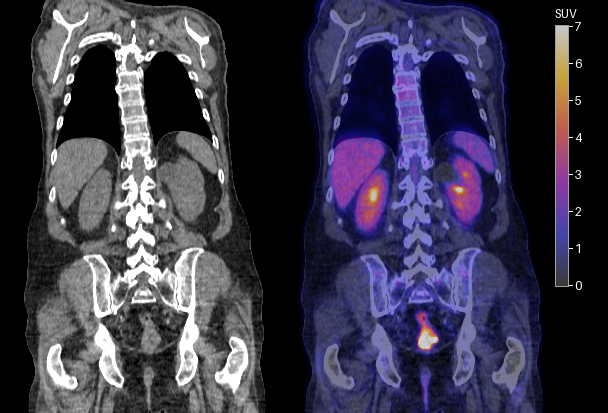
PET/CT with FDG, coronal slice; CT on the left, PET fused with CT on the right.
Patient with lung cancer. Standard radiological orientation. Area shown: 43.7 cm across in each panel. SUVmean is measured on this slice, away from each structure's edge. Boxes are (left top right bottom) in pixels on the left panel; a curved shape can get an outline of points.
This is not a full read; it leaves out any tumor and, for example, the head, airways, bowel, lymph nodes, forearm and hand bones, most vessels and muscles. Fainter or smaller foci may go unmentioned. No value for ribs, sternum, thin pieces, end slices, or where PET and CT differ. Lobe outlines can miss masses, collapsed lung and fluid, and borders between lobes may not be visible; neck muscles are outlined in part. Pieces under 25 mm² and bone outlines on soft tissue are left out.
The plane lies in the back part of the trunk.
Left kidney, (164 156 205 220), SUVmean about 2.9. Right kidney (78 169 111 229): SUVmean about 3.7. Liver, (53 139 106 208), SUVmean about 2.7. The left lower lobe is at (145 53 211 143), SUVmean about 0.5. Right lower lobe (57 46 119 152): SUVmean about 0.6. The right upper lobe is at (82 46 100 57). Spleen (175 132 216 173): SUVmean about 2.1. Left deep back muscles (136 25 156 48) and (150 225 163 233) and (155 244 165 250): SUVmean about 0.8. Right deep back muscles (112 19 130 43) and (117 248 125 254): SUVmean about 0.8. Right gluteus maximus, (40 301 69 345) and (68 395 85 412), SUVmean about 0.5. The left gluteus medius is at (197 253 246 333), SUVmean about 0.7. Right gluteus medius, (57 258 90 312), SUVmean about 0.6. Left ilium and ischium (175 248 202 386): SUVmean about 1.0. The right ilium is at (83 255 110 317), SUVmean about 1.2. Right hip bone (94 323 122 387): SUVmean about 0.8. Sacrum, (149 269 176 308) and (109 274 135 310) and (131 288 154 301), SUVmean about 1.3. Left femur (215 336 246 391): SUVmean about 0.3. Right femur (47 344 76 389): SUVmean about 0.3. The left scapula is at outline 185,19 186,25 192,32 196,33 199,37 207,37 207,41 201,46 200,51 204,62 203,66 200,57 200,47 187,32. The right scapula is at outline 54,11 58,11 63,20 69,25 78,23 86,14 84,22 74,27 70,32 55,80 53,80 54,74 62,47 67,39 67,30 63,25 56,22 53,15, SUVmean about 0.8. The vertebrae (parts of 15 levels) are at (131 21 134 27) and (131 35 135 43) and (114 35 140 53) and (148 40 152 46) and (119 53 125 69) and (134 54 143 62) and (116 72 140 87) and (117 88 142 104) and (120 104 146 120) and (122 120 148 138) and (124 137 149 155) and (144 156 149 168) and (126 158 131 169) and (122 176 136 201) and (140 176 154 201) and outline 128,192 130,193 130,205 133,209 135,208 137,204 139,204 139,205 142,207 144,207 146,205 146,202 147,201 147,193 149,193 150,195 150,198 152,199 154,202 155,202 155,203 148,203 147,205 145,206 146,207 146,215 147,216 147,219 146,220 143,220 140,215 137,215 136,216 136,220 133,226 131,226 131,223 130,222 130,211 131,210 131,206 130,205 123,205 122,206 120,206 119,208 116,208 115,206 115,204 116,202 123,202 124,201 124,200 126,198 128,194 and (158 200 163 206) and (126 213 130 226) and (148 214 152 222) and (166 221 170 227) and (112 225 114 231) and (130 225 149 243) and (150 235 154 245) and (126 237 131 247) and (130 246 151 266) and (153 255 157 263) and (126 258 128 264) and (129 264 154 277), SUVmean about 1.8. The right ribs are at (79 33 112 46) and (115 49 119 61) and (71 56 78 66) and (67 76 72 83) and (64 95 69 104) and (57 118 62 129) and (51 149 55 164) and (121 160 124 168) and (49 188 53 201). The left ribs are at (144 51 154 61) and (178 54 190 64) and (139 67 142 76) and (189 72 197 80) and (195 90 201 97) and (203 109 208 120) and (213 135 217 148) and (153 160 155 166) and (219 170 223 182).
Increased uptake in or close to the left kidney lies at (175 186 186 194), (180 202 182 205) and (186 172 190 177); highest among them: peak over SUV 7, where the scale ends. Increased uptake in or close to the right kidney lies at (89 186 101 205) and (92 211 95 213); highest among them: peak over SUV 7, where the scale ends.
Further areas of uptake in the abdomen or pelvis: (140 325 160 349); peak over SUV 7, where the scale ends.